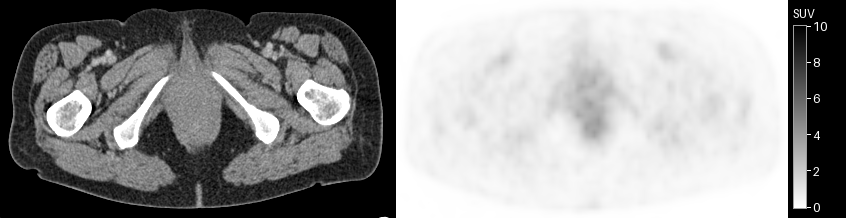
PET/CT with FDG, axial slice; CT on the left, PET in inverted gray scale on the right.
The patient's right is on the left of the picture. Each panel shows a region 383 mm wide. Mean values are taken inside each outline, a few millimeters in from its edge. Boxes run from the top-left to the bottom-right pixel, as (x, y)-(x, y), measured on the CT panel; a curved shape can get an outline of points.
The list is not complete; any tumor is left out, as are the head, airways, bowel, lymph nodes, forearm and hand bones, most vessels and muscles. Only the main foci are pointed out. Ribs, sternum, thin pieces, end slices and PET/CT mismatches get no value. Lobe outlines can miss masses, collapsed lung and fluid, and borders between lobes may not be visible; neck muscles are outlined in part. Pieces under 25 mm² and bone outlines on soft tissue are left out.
The slice passes through the pelvis.
Left gluteus maximus, (226, 129)-(348, 183), SUVmean about 0.6. The right gluteus maximus is at (45, 138)-(171, 188), SUVmean about 0.6. Left iliopsoas, (286, 60)-(308, 82), SUVmean about 0.9. Right iliopsoas (77, 74)-(94, 93): SUVmean about 1.0. Left inferior pubic (ischiopubic) ramus and ischium outline (212, 72) (224, 78) (255, 109) (278, 120) (278, 131) (271, 142) (263, 142) (255, 134) (251, 118) (212, 77): SUVmean about 1.3. Right inferior pubic (ischiopubic) ramus and ischium outline (166, 77) (137, 127) (136, 143) (122, 148) (115, 140) (115, 127) (128, 120) (145, 102) (155, 84): SUVmean about 1.3. Left femur, (297, 80)-(349, 125), SUVmean about 1.0. The right femur is at (46, 90)-(91, 136), SUVmean about 0.9.